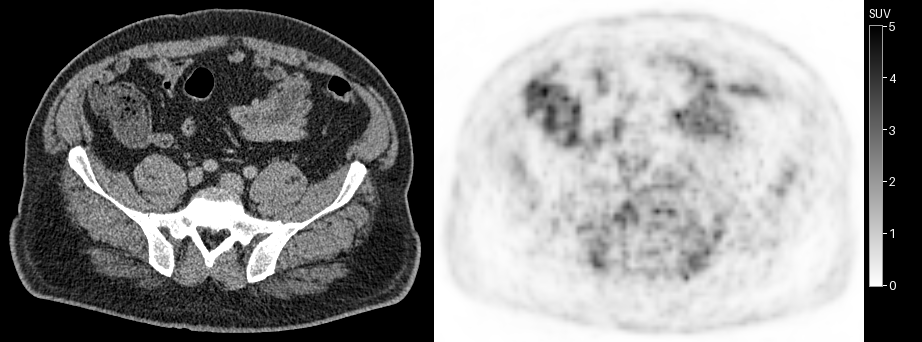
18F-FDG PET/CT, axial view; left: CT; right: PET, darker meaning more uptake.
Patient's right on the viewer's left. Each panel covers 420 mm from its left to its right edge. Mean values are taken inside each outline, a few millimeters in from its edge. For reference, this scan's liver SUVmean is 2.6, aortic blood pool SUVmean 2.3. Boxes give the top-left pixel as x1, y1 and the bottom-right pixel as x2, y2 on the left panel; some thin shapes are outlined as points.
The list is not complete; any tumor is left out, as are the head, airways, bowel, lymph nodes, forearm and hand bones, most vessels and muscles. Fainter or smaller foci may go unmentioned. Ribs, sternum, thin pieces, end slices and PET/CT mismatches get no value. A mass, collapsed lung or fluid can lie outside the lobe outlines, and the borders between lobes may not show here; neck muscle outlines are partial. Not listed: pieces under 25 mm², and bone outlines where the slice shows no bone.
Pelvis.
[{"structure": "left iliac artery", "location": "x1=243 y1=167 x2=257 y2=178"}, {"structure": "right iliac artery", "location": "x1=201 y1=159 x2=217 y2=170"}, {"structure": "left iliac vein", "location": "x1=221 y1=173 x2=243 y2=195", "uptake": "SUVmean 1.8, below the liver"}, {"structure": "right common iliac vein", "location": "x1=188 y1=168 x2=202 y2=186"}, {"structure": "left deep back muscles", "location": "x1=217 y1=250 x2=242 y2=286", "uptake": "SUVmean 1.2"}, {"structure": "right deep back muscles", "location": "x1=177 y1=247 x2=203 y2=281", "uptake": "SUVmean 1.2"}, {"structure": "left gluteus maximus", "location": "x1=274 y1=265 x2=344 y2=292", "uptake": "SUVmean 0.5"}, {"structure": "right gluteus maximus", "location": "x1=86 y1=248 x2=151 y2=286", "uptake": "SUVmean 0.4"}, {"structure": "left gluteus medius", "location": "x1=283 y1=182 x2=376 y2=266", "uptake": "SUVmean 0.7"}, {"structure": "right gluteus medius", "location": "x1=61 y1=171 x2=146 y2=252", "uptake": "SUVmean 0.7"}, {"structure": "left iliopsoas", "location": "x1=251 y1=162 x2=347 y2=218", "uptake": "SUVmean 0.8"}, {"structure": "right iliopsoas", "location": "x1=92 y1=156 x2=183 y2=210", "uptake": "SUVmean 0.8"}, {"structure": "left ilium", "location": "outline 354,160 364,165 365,172 353,195 344,204 298,229 280,248 273,272 257,281 249,281 246,267 258,243 267,239 277,229 278,223 302,222 330,205 345,186", "uptake": "SUVmean 2.0"}, {"structure": "right ilium", "location": "outline 78,145 85,150 91,170 104,190 132,210 150,213 151,222 173,247 174,266 170,276 149,263 149,242 140,225 110,199 87,186 69,164 69,151", "uptake": "SUVmean 1.8"}, {"structure": "sacrum", "location": "outline 201,196 233,200 239,203 244,214 277,222 277,227 273,232 255,233 247,244 237,239 230,249 213,260 211,266 206,266 203,254 190,235 175,238 170,227 155,226 151,219 152,213 177,213 195,197", "uptake": "SUVmean 1.9"}]